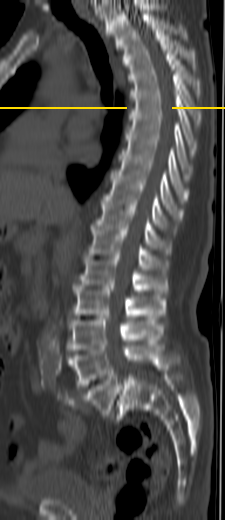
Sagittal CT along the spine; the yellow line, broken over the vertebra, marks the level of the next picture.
Level: T6.
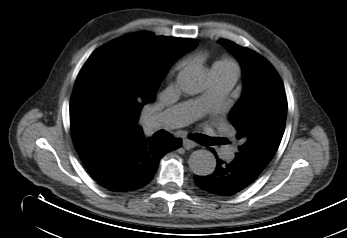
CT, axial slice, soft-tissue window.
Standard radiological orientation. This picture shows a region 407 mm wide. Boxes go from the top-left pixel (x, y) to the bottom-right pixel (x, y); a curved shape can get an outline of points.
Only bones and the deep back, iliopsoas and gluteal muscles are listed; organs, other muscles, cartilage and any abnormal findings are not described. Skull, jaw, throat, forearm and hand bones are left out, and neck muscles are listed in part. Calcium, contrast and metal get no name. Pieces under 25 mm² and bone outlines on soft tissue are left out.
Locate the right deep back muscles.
At (132, 198) to (166, 214).
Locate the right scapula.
Outline (40, 138) (43, 138) (53, 149) (62, 168) (69, 174) (77, 176) (81, 181) (74, 179) (63, 171) (60, 168) (55, 155) (49, 149) (37, 144) (37, 140).
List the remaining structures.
Left 5th rib: (278, 128) to (289, 156)
Left 4th rib: (285, 83) to (293, 110)
Right 5th rib: (62, 101) to (69, 129)
Left deep back muscles: (175, 201) to (207, 215)
Part of T5: (168, 202) to (173, 211)
Sternum: (172, 25) to (197, 37)
Left scapula: outline (298, 160) (303, 160) (307, 163) (306, 165) (295, 167) (288, 178) (277, 189) (249, 203) (251, 199) (267, 193) (280, 184) (289, 175) (294, 162)
T6 vertebra: (158, 159) to (182, 185) and outline (159, 191) (169, 195) (184, 193) (196, 200) (194, 203) (182, 197) (170, 201) (161, 196) (150, 197) (152, 194)
Right 4th rib: (72, 49) to (91, 79)
Right 6th rib: outline (70, 156) (76, 160) (92, 181) (95, 188) (104, 195) (103, 196) (83, 180) (72, 164)
Left 6th rib: outline (262, 177) (267, 178) (255, 192) (240, 201) (231, 201) (235, 200) (252, 187)